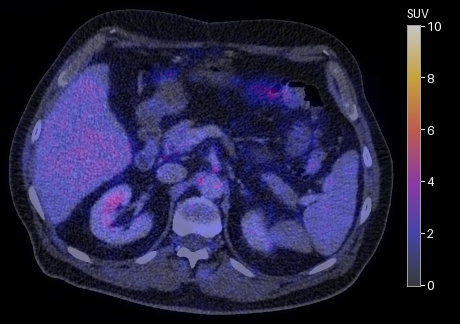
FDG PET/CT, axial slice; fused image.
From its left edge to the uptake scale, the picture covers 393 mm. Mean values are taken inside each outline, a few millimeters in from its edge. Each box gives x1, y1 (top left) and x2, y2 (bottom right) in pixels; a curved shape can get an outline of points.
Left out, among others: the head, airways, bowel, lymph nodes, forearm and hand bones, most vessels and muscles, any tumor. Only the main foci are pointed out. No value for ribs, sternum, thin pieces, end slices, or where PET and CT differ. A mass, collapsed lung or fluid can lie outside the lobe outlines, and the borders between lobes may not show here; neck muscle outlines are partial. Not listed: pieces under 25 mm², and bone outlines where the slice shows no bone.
Abdomen.
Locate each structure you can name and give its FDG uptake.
Left adrenal gland: x1=239 y1=187 x2=247 y2=196. Left kidney, x1=241 y1=211 x2=269 y2=250, SUVmean about 1.8. Right kidney x1=90 y1=184 x2=152 y2=243: SUVmean about 2.4. Liver, x1=33 y1=63 x2=132 y2=223, SUVmean about 2.3. The pancreas is at x1=259 y1=172 x2=298 y2=205 and x1=165 y1=118 x2=195 y2=151, SUVmean about 1.6. Spleen, x1=268 y1=151 x2=358 y2=256, SUVmean about 1.7. Stomach x1=139 y1=55 x2=238 y2=122: SUVmean about 0.9. Aorta, x1=199 y1=175 x2=223 y2=199, SUVmean about 2.2. The inferior vena cava is at x1=156 y1=163 x2=186 y2=183, SUVmean about 1.5. Portal and splenic vein, x1=185 y1=124 x2=235 y2=157 and x1=299 y1=197 x2=312 y2=203, SUVmean about 1.6. Left deep back muscles, x1=197 y1=260 x2=272 y2=299, SUVmean about 0.9. The right deep back muscles are at x1=111 y1=257 x2=187 y2=288, SUVmean about 0.7. Vertebra at x1=173 y1=211 x2=220 y2=237 and x1=177 y1=248 x2=207 y2=265. The right ribs are at x1=57 y1=77 x2=66 y2=85 and x1=31 y1=121 x2=39 y2=142 and x1=30 y1=189 x2=44 y2=219 and x1=68 y1=248 x2=90 y2=262 and x1=137 y1=251 x2=156 y2=262. Left ribs at x1=364 y1=147 x2=370 y2=166 and x1=361 y1=198 x2=370 y2=223 and x1=231 y1=258 x2=250 y2=274 and x1=310 y1=260 x2=333 y2=273.
On PET there is increased uptake at x1=110 y1=197 x2=118 y2=204, in or next to the right kidney (peak SUV 4.4 in this picture).